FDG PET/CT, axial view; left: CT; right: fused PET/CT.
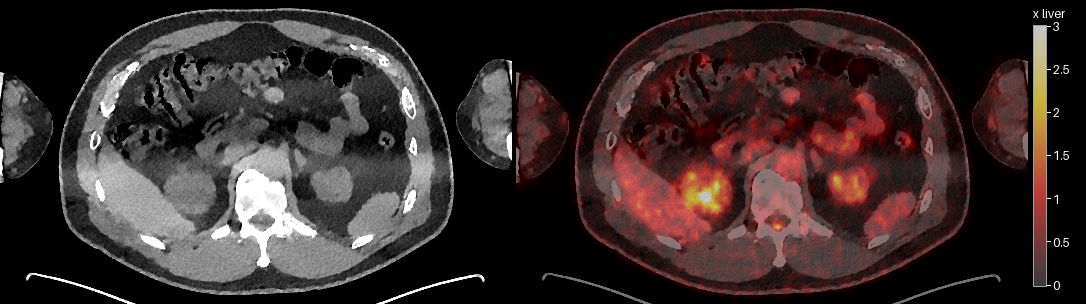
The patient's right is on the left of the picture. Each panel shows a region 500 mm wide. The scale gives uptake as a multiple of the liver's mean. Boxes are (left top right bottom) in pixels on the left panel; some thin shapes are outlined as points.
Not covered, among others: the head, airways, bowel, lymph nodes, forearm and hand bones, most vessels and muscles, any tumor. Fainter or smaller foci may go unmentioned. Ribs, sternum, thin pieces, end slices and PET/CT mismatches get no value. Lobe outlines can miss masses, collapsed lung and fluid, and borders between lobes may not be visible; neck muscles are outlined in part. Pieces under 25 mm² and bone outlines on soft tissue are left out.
Abdominal level.
| Structure | Location | Uptake |
|---|---|---|
| left adrenal gland | (295 150 307 169) | - |
| left kidney | (312 167 354 203) | mean uptake 1.3 times the liver's |
| right kidney | (164 167 214 213) | mean uptake 1.8 times the liver's |
| liver | (98 145 192 235) | here 0.8 times the whole liver's mean |
| pancreas | (219 116 260 140) | mean uptake 0.5 times the liver's |
| spleen | (348 193 400 235) | mean uptake 0.7 times the liver's |
| aorta | (259 148 287 175) | mean uptake 1.0 times the liver's |
| inferior vena cava | (224 141 254 161) | mean uptake 0.8 times the liver's |
| left deep back muscles | (269 237 348 273) | mean uptake 0.2 times the liver's |
| right deep back muscles | (169 239 257 278) | mean uptake 0.3 times the liver's |
| left humerus | (507 131 511 158) | - |
| vertebra | (235 173 287 267) | mean uptake 0.5 times the liver's |
| right ribs | (91 131 99 148) and (95 180 103 199) and (211 226 230 238) and (141 236 163 248) | - |
| left ribs | (401 96 414 118) and (409 137 416 153) and (405 191 414 211) and (284 213 316 235) and (352 236 373 247) | - |
On PET there is increased uptake at (172 189 201 208) and (197 182 203 192), in or next to the right kidney (highest among them: peak above 3 times the liver's mean, the top of the scale).